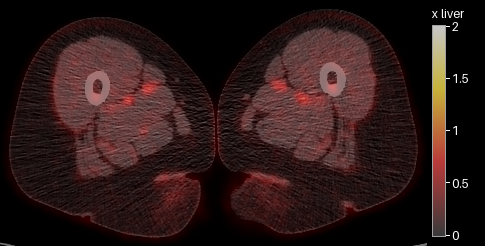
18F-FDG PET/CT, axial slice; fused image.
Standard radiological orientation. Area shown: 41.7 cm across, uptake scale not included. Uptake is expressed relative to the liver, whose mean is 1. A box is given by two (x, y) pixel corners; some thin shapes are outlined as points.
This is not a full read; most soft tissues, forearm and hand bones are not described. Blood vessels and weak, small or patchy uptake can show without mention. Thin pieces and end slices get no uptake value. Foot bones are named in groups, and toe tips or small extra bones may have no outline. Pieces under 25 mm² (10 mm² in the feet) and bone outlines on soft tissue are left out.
Thighs.
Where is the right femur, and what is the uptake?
At (85, 70)-(109, 105); mean uptake 0.3 times the liver's.
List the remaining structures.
Left femur: (319, 62)-(345, 96); mean uptake 0.2 times the liver's